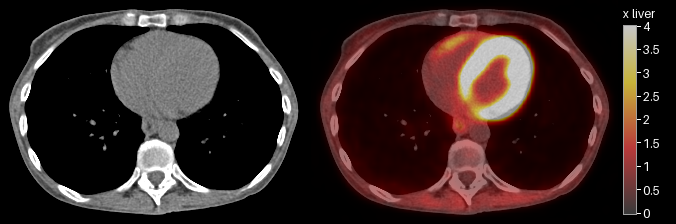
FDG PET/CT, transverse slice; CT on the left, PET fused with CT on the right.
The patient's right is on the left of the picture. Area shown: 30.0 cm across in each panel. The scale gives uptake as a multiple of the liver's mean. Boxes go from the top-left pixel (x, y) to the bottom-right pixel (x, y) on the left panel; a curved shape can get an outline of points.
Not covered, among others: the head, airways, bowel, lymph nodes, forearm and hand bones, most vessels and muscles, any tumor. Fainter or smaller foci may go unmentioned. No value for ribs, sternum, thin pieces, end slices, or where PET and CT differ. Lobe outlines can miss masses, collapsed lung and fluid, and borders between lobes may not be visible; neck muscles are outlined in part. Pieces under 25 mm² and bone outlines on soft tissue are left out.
Chest.
Anatomy and uptake:
- Lower lobe of the left lung: (175, 74) to (282, 189); about 0.3 x liver
- Lower lobe of the right lung: (26, 94) to (144, 193); about 0.4 x liver
- Middle lobe of the right lung: (26, 25) to (147, 112); about 0.3 x liver
- Upper lobe of the left lung: outline (197, 23) (230, 31) (256, 53) (268, 73) (240, 79) (215, 95) (222, 79) (222, 59) (215, 46) (193, 33) (169, 29) (169, 26); about 0.3 x liver
- Heart muscle: outline (196, 38) (214, 46) (221, 61) (221, 78) (213, 98) (206, 105) (185, 113) (180, 110) (183, 106) (200, 100) (210, 89) (214, 76) (211, 53) (201, 45) (192, 45) (160, 78) (156, 87) (153, 78) (161, 64) (178, 47); above the display maximum of 4 x liver
- Left atrium: (142, 90) to (177, 113); about 2.4 x liver
- Right atrium: (109, 54) to (153, 105); about 0.9 x liver
- Left ventricle: (157, 46) to (213, 106); about 3.0 x liver
- Right ventricle: (131, 32) to (189, 75); about 2.0 x liver
- Aorta: (158, 120) to (179, 141); about 0.7 x liver
- Left paraspinal muscles: (162, 191) to (208, 209); about 1.1 x liver
- Right paraspinal muscles: (111, 191) to (151, 210); about 1.1 x liver
- Sternum: (137, 14) to (165, 25)
- Vertebrae (parts of two levels): outline (151, 140) (159, 140) (171, 148) (173, 161) (170, 165) (170, 176) (174, 180) (171, 184) (160, 186) (165, 179) (165, 171) (154, 169) (168, 164) (165, 153) (157, 147) (148, 145) (142, 149) (142, 146) and (138, 174) to (150, 186) and (140, 185) to (170, 202)
- Right ribs: (34, 50) to (51, 69) and (21, 85) to (30, 101) and (20, 116) to (27, 135) and (29, 150) to (40, 170) and (118, 168) to (139, 191) and (60, 185) to (88, 201)
- Left ribs: (232, 31) to (258, 50) and (269, 70) to (281, 82) and (282, 96) to (290, 113) and (277, 128) to (284, 145) and (242, 165) to (270, 190) and (173, 165) to (207, 192)
Focal uptake in the chest, near the midline, next to the lower lobe of the right lung and the aorta, at (143, 126) to (153, 131): up to 1.8 x liver.